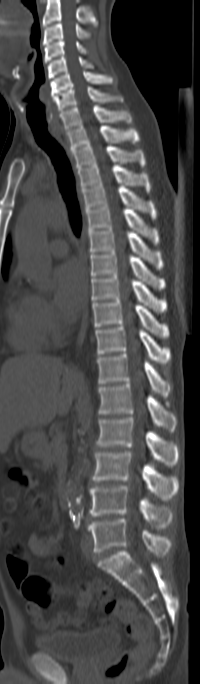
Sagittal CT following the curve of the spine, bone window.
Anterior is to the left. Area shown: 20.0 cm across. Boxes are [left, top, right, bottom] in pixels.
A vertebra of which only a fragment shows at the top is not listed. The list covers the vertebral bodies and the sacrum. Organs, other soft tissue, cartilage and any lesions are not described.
C2: [42, 0, 60, 26] (only partly shown). C3: [44, 26, 62, 41]. The C4 vertebra is at [45, 43, 62, 58]. C5 at [48, 60, 65, 75]. C6: [51, 76, 69, 93]. The C7 vertebra is at [56, 91, 74, 106]. T1 at [61, 111, 80, 125]. T2: [69, 129, 86, 146]. T3 at [75, 147, 94, 164]. The T4 vertebra is at [80, 167, 99, 185]. The T5 vertebra is at [84, 187, 104, 206]. The T6 vertebra is at [87, 209, 110, 227]. T7 at [90, 231, 113, 251]. T8 at [92, 255, 116, 275]. T9 at [92, 279, 118, 299]. T10: [94, 303, 121, 324]. The T11 vertebra is at [97, 330, 125, 350]. T12: [98, 355, 127, 380]. L1 at [100, 385, 132, 413]. L2 at [99, 418, 132, 446]. L3 at [95, 453, 130, 479]. The L4 vertebra is at [92, 486, 127, 514]. L5: [91, 519, 125, 549]. The sacrum and coccyx are at [98, 549, 178, 674].